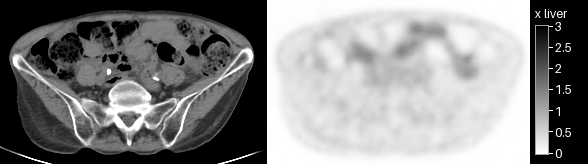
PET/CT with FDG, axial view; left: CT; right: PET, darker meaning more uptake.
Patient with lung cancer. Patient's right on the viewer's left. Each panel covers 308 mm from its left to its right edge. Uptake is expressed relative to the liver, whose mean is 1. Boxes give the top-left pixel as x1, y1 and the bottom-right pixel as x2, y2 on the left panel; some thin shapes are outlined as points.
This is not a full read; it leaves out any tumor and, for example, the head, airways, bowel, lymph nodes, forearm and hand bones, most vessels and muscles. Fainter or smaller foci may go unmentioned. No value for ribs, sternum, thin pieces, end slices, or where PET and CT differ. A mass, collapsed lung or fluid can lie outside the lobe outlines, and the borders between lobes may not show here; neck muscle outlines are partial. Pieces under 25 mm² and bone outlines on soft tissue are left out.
Pelvic level.
The left iliac artery is at x1=152 y1=72 x2=159 y2=80. The right iliac artery is at x1=102 y1=67 x2=111 y2=73. Left iliac vein: x1=139 y1=75 x2=159 y2=90. Right iliac vein: x1=97 y1=73 x2=106 y2=84. Left deep back muscles, x1=134 y1=133 x2=158 y2=150, mean uptake 0.3 times the liver's. Right deep back muscles x1=95 y1=129 x2=123 y2=149: mean uptake 0.4 times the liver's. The left gluteus medius is at outline 240,69 244,72 239,80 200,120 187,124 187,117 195,102, mean uptake 0.3 times the liver's. Right gluteus medius outline 25,75 43,84 63,103 70,116 69,125 64,124 48,109: mean uptake 0.4 times the liver's. Left psoas, x1=160 y1=65 x2=183 y2=84, mean uptake 0.3 times the liver's. Left iliacus: outline 220,70 222,71 204,86 185,95 179,94 180,91 195,82. The right psoas is at x1=76 y1=63 x2=97 y2=85, mean uptake 0.3 times the liver's. The right iliacus is at x1=45 y1=76 x2=75 y2=95. Left ilium, outline 246,48 250,49 251,60 199,94 190,103 174,142 165,146 160,133 165,119 177,104 216,80, mean uptake 0.3 times the liver's. Right ilium outline 16,54 20,54 40,76 79,103 93,126 94,135 89,144 85,145 76,135 65,101 45,83 14,65 13,57: mean uptake 0.4 times the liver's. Sacrum x1=81 y1=99 x2=176 y2=143: mean uptake 0.5 times the liver's. The vertebra is at x1=109 y1=81 x2=149 y2=100, mean uptake 0.5 times the liver's.